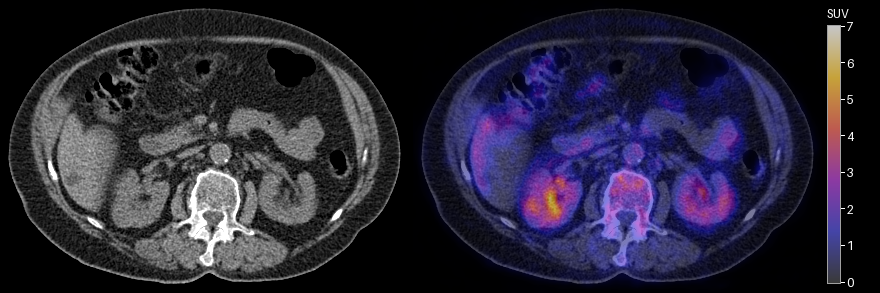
FDG PET/CT, transverse slice; CT on the left, PET fused with CT on the right.
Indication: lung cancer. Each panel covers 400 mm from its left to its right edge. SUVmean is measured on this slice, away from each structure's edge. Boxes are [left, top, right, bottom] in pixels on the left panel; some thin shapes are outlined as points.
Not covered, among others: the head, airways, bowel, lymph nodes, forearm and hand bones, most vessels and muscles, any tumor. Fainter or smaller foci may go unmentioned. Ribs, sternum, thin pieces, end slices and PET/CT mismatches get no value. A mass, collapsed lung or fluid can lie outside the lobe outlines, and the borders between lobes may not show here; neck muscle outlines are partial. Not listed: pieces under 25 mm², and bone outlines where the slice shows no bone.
Abdominal level.
[{"structure": "gallbladder", "location": "[99, 112, 116, 121]"}, {"structure": "left kidney", "location": "[259, 172, 316, 223]", "uptake": "SUVmean about 2.5"}, {"structure": "right kidney", "location": "[111, 169, 169, 226]", "uptake": "SUVmean about 3.2"}, {"structure": "liver", "location": "[57, 116, 115, 211]", "uptake": "SUVmean about 1.4"}, {"structure": "pancreas", "location": "[165, 122, 201, 148]", "uptake": "SUVmean about 1.4"}, {"structure": "stomach", "location": "[193, 53, 218, 83]"}, {"structure": "aorta", "location": "[210, 142, 230, 161]", "uptake": "SUVmean about 1.8"}, {"structure": "inferior vena cava", "location": "[180, 147, 199, 157]"}, {"structure": "left deep back muscles", "location": "[217, 236, 281, 268]", "uptake": "SUVmean about 0.7"}, {"structure": "right deep back muscles", "location": "[139, 232, 201, 266]", "uptake": "SUVmean about 0.8"}, {"structure": "left psoas", "location": "[242, 184, 255, 221]", "uptake": "SUVmean about 0.7"}, {"structure": "right psoas", "location": "[171, 187, 184, 217]", "uptake": "SUVmean about 0.8"}, {"structure": "vertebrae (parts of two levels)", "location": "[174, 170, 252, 240] and [196, 229, 207, 238] and [200, 229, 224, 265]", "uptake": "SUVmean about 2.5"}, {"structure": "right ribs", "location": "[48, 161, 56, 178] and [88, 216, 101, 228]"}, {"structure": "left rib", "location": "[331, 209, 341, 220]"}]
On PET there is increased uptake at [132, 190, 147, 217], in or next to the right kidney (peak SUV 6.1 in this picture).